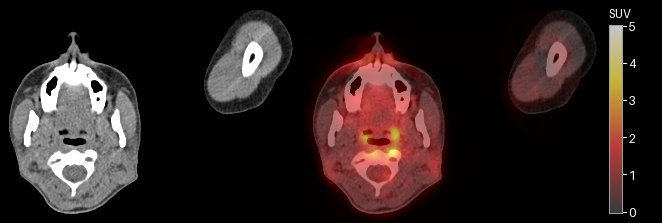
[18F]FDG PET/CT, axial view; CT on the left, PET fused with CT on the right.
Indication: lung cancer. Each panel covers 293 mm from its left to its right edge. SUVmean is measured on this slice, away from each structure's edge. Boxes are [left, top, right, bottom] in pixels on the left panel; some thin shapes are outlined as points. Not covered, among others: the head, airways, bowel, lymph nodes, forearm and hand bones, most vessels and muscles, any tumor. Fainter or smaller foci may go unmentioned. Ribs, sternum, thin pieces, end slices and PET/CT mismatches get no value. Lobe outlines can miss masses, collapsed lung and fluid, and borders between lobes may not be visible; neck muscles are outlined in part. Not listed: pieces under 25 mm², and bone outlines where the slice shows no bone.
Level of the upper cervical spine.
[{"structure": "left humerus", "location": "[242, 41, 261, 77]", "uptake": "SUVmean 0.7"}, {"structure": "cervical vertebra", "location": "[49, 150, 95, 177] and [67, 183, 77, 194]"}]
Focal uptake at the level of the upper neck, left of the midline, next to the spine, at [82, 127, 96, 152]: peak SUV 3.6 in this picture. Focal uptake at the level of the upper neck, right of the midline, in front of the spine, at [57, 134, 64, 143]: peak SUV 3.2 in this picture.